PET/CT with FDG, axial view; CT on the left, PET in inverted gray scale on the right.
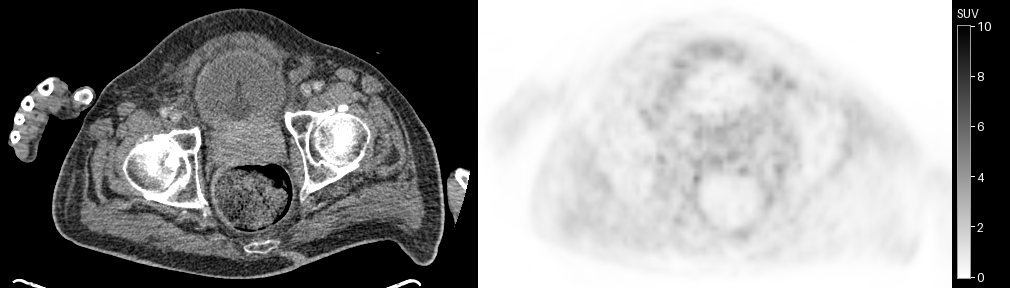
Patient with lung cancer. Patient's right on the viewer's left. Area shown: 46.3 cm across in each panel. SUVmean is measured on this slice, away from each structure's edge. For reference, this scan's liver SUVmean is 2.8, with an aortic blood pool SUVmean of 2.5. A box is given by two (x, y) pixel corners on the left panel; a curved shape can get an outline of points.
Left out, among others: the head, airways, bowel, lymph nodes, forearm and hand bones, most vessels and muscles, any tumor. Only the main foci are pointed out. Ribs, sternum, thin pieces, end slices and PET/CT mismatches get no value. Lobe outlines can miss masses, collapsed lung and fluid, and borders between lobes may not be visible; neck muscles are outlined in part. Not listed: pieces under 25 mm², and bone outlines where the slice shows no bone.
Pelvic level.
Left external iliac or femoral artery: (313, 82)-(322, 90). Right external iliac or femoral artery at (160, 108)-(169, 116). Left external iliac or femoral vein: (300, 83)-(312, 96). The right external iliac or femoral vein is at (170, 109)-(181, 122). Left gluteus maximus (294, 174)-(419, 242): SUVmean about 0.7. The right gluteus maximus is at (85, 209)-(236, 258), SUVmean about 1.4. Left gluteus medius: (385, 129)-(401, 174). Right gluteus medius (89, 151)-(118, 207): SUVmean about 1.4. The left gluteus minimus is at (373, 120)-(387, 164). Right gluteus minimus, outline (108, 158) (112, 160) (119, 179) (138, 197) (136, 199) (117, 193) (109, 187) (105, 174), SUVmean about 1.8. Left iliopsoas, (311, 82)-(352, 110), SUVmean about 1.2. Right iliopsoas, (125, 109)-(164, 131), SUVmean about 0.9. Left hip bone around the acetabulum outline (286, 111) (327, 112) (329, 114) (315, 134) (313, 130) (310, 134) (310, 153) (316, 158) (358, 160) (356, 167) (335, 181) (305, 193) (302, 190) (305, 182) (303, 158) (293, 134) (286, 127) (283, 116): SUVmean about 1.4. Right hip bone around the acetabulum, (145, 128)-(205, 207), SUVmean about 1.6. The coccyx or lowest sacrum is at (246, 240)-(275, 251). Left femur (314, 111)-(369, 165): SUVmean about 0.8. Right femur, (123, 140)-(179, 192), SUVmean about 0.9.